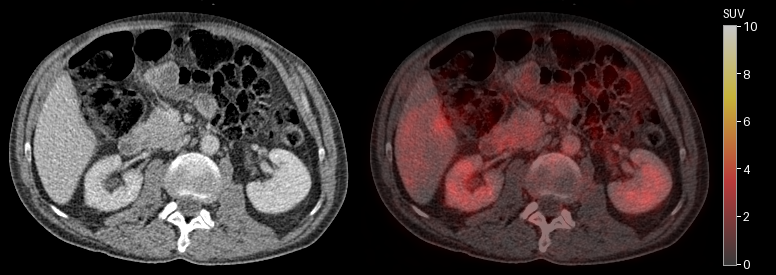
PET/CT with FDG, axial view; left: CT; right: fused PET/CT.
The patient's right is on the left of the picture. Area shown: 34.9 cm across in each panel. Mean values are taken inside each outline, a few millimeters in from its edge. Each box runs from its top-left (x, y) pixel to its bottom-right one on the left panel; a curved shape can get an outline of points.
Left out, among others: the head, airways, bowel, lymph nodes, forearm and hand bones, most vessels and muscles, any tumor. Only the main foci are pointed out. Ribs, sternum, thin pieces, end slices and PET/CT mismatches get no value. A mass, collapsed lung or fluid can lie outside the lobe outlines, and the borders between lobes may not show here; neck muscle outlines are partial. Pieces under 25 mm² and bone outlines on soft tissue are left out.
Abdomen.
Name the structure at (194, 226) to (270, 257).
Left deep back muscles, SUVmean 0.4.
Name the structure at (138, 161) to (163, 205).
Right psoas, SUVmean 0.6.
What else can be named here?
Left ribs: (318, 149) to (324, 158) and (311, 201) to (320, 212)
Aorta: (200, 135) to (219, 154); SUVmean 1.8
Right ribs: (24, 144) to (30, 155) and (51, 206) to (65, 215)
Right kidney: (84, 155) to (142, 211); SUVmean 2.3
Left psoas: (220, 161) to (243, 214); SUVmean 0.7
Right deep back muscles: (104, 219) to (174, 254); SUVmean 0.4
Pancreas: (135, 113) to (185, 146); SUVmean 1.9
Inferior vena cava: (163, 136) to (188, 149)
Vertebrae (parts of two levels): (171, 153) to (219, 175) and (158, 201) to (176, 218) and (200, 209) to (213, 228) and outline (175, 212) (182, 216) (184, 224) (190, 223) (198, 216) (205, 224) (203, 228) (195, 226) (188, 230) (187, 238) (190, 243) (182, 251) (178, 248) (181, 229) (176, 223) (168, 220)
Left kidney: (246, 149) to (310, 212); SUVmean 2.1
Liver: (34, 73) to (96, 203); SUVmean 1.4